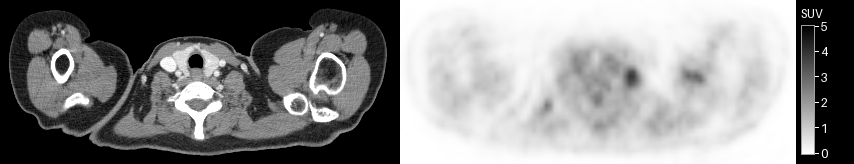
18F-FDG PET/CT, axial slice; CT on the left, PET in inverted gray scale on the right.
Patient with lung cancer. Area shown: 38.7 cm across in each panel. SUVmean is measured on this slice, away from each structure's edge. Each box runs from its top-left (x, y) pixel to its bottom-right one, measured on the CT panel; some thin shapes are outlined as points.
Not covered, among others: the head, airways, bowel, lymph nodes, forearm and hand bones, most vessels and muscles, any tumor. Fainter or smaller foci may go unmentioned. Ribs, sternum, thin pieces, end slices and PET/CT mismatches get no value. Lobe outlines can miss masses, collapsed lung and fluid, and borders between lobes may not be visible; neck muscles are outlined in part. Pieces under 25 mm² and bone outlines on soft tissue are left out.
Level of the lower cervical spine.
| Structure | Location | Uptake |
|---|---|---|
| left thyroid lobe | (201, 50) to (218, 76) | - |
| right thyroid lobe | (173, 49) to (191, 75) | - |
| left deep back muscles (part) | (205, 113) to (230, 133) | SUVmean 1.4 |
| right deep back muscles (part) | (161, 109) to (190, 130) | SUVmean 1.0 |
| left clavicle | (284, 94) to (307, 113) | SUVmean 0.8 |
| left humerus | (310, 52) to (345, 94) | SUVmean 0.5 |
| right humerus | (51, 48) to (73, 82) | SUVmean 0.5 |
| left scapula | (308, 100) to (336, 121) | - |
| right scapula | (65, 94) to (86, 107) | - |
| vertebra | outline (194, 82) (204, 83) (213, 92) (209, 98) (184, 99) (188, 108) (201, 113) (211, 103) (221, 103) (220, 108) (204, 117) (201, 123) (203, 138) (194, 136) (196, 122) (193, 117) (177, 108) (173, 101) (168, 101) (168, 97) (181, 93) (185, 86) | SUVmean 1.9 |
A focus of increased uptake lies in the lower neck, left of the midline, in front of the spine, at (229, 74) to (233, 79); peak SUV 3.9 in this picture.